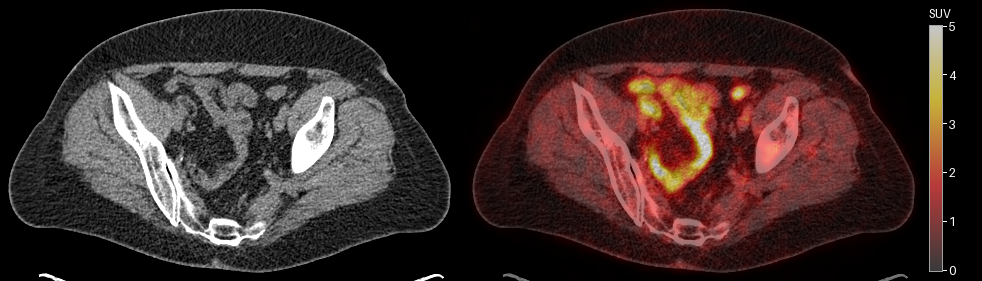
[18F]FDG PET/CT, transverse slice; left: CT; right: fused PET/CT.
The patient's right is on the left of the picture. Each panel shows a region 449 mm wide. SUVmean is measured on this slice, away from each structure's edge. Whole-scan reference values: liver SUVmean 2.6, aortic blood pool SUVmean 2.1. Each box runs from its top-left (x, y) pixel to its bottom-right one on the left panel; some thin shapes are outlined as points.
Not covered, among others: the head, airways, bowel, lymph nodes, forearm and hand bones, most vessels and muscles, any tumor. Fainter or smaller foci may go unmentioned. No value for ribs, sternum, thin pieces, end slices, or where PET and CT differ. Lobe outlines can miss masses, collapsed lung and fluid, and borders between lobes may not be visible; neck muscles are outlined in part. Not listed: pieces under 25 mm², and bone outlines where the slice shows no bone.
Pelvis.
[{"structure": "left external iliac artery", "location": "(280, 103) to (288, 115)"}, {"structure": "right external iliac artery", "location": "(174, 105) to (180, 113)"}, {"structure": "left external iliac vein", "location": "(274, 113) to (285, 132)"}, {"structure": "right external iliac vein", "location": "(174, 114) to (182, 130)"}, {"structure": "left gluteus maximus", "location": "outline (363, 177) (380, 177) (382, 187) (379, 192) (317, 213) (277, 238) (267, 233) (315, 189)", "uptake": "SUVmean about 0.7"}, {"structure": "right gluteus maximus", "location": "outline (84, 173) (108, 174) (134, 186) (176, 228) (176, 232) (163, 229) (126, 205) (93, 190) (84, 182)", "uptake": "SUVmean about 0.7"}, {"structure": "left gluteus medius", "location": "(307, 108) to (390, 185)", "uptake": "SUVmean about 0.9"}, {"structure": "right gluteus medius", "location": "(64, 97) to (143, 182)", "uptake": "SUVmean about 0.8"}, {"structure": "left gluteus minimus", "location": "(320, 102) to (356, 164)", "uptake": "SUVmean about 1.0"}, {"structure": "right gluteus minimus", "location": "outline (98, 88) (105, 89) (112, 121) (134, 149) (134, 155) (129, 155) (101, 128) (93, 108) (93, 93)", "uptake": "SUVmean about 1.0"}, {"structure": "left iliopsoas", "location": "(287, 80) to (345, 130)", "uptake": "SUVmean about 1.0"}, {"structure": "right iliopsoas", "location": "(117, 77) to (173, 138)", "uptake": "SUVmean about 1.0"}, {"structure": "left ilium", "location": "(292, 97) to (333, 172)", "uptake": "SUVmean about 1.5"}, {"structure": "right ilium", "location": "outline (109, 83) (128, 96) (140, 121) (165, 151) (168, 159) (166, 172) (176, 193) (174, 218) (167, 218) (153, 198) (140, 156) (115, 124)", "uptake": "SUVmean about 1.3"}, {"structure": "sacrum", "location": "outline (169, 163) (173, 163) (183, 193) (194, 206) (194, 218) (203, 228) (208, 228) (212, 219) (228, 219) (243, 228) (262, 222) (265, 230) (254, 239) (244, 236) (236, 245) (217, 244) (200, 233) (187, 232) (177, 219) (178, 194)", "uptake": "SUVmean about 1.0"}]
There is increased uptake outside the named organs at (187, 158) to (202, 177), (175, 84) to (187, 90) and (270, 90) to (276, 95) (brightest of these: peak over SUV 5, where the scale ends). Uptake is also increased at (220, 115) to (246, 166) (peak over SUV 5, where the scale ends).